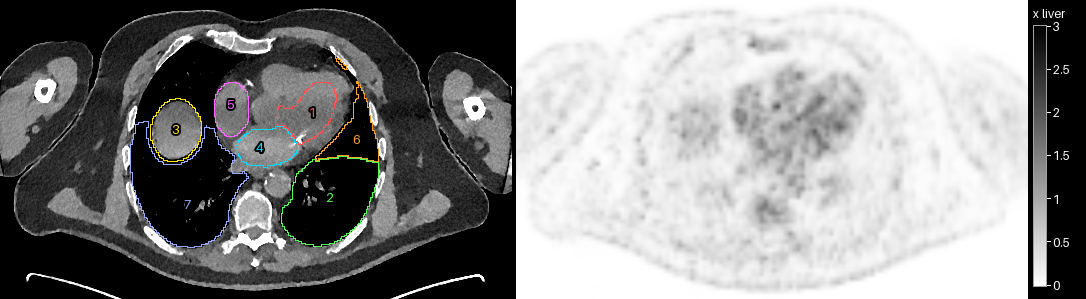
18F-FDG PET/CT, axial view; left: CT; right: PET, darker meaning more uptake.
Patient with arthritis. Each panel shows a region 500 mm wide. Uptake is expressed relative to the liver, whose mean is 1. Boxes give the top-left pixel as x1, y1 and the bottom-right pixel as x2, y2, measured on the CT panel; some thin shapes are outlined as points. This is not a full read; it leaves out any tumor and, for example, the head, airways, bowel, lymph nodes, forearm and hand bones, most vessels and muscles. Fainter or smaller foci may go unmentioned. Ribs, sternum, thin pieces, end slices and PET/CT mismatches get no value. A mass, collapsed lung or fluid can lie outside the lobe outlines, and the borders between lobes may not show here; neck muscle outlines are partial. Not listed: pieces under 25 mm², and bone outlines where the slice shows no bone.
Lower chest and upper abdomen.
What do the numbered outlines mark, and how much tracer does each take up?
1: left ventricle, mean uptake 1.1 times the liver's
2: left lower lobe
3: liver
4: left atrium, mean uptake 0.9 times the liver's
5: right atrium, mean uptake 1.0 times the liver's
6: left upper lobe, mean uptake 0.2 times the liver's
7: right lower lobe
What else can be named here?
Right middle lobe: x1=135 y1=42 x2=240 y2=127
Myocardium: outline 320,71 339,74 347,82 347,107 339,127 325,144 313,150 303,150 301,145 322,133 331,121 337,102 334,85 328,81 312,82 291,107 281,105 280,99 301,77; mean uptake 0.8 times the liver's
Right ventricle: x1=254 y1=62 x2=308 y2=98; mean uptake 0.8 times the liver's
Aorta: x1=265 y1=171 x2=291 y2=197 and x1=252 y1=101 x2=266 y2=117; mean uptake 0.9 times the liver's
Left deep back muscles: x1=260 y1=246 x2=307 y2=267; mean uptake 0.3 times the liver's
Right deep back muscles: x1=206 y1=246 x2=250 y2=269; mean uptake 0.4 times the liver's
Left humerus: x1=465 y1=96 x2=486 y2=120; mean uptake 0.1 times the liver's
Right humerus: x1=34 y1=79 x2=54 y2=103; mean uptake 0.1 times the liver's
Sternum: x1=232 y1=34 x2=270 y2=53
Vertebrae (parts of three levels): x1=235 y1=191 x2=272 y2=230 and x1=238 y1=233 x2=248 y2=238 and x1=235 y1=236 x2=272 y2=250 and x1=224 y1=244 x2=231 y2=252 and x1=252 y1=259 x2=258 y2=266; mean uptake 1.0 times the liver's
Right ribs: x1=155 y1=39 x2=182 y2=70 and x1=127 y1=106 x2=136 y2=130 and x1=123 y1=146 x2=130 y2=170 and x1=126 y1=183 x2=137 y2=212 and x1=144 y1=226 x2=170 y2=247 and x1=163 y1=248 x2=182 y2=255
Left ribs: x1=331 y1=46 x2=354 y2=75 and x1=369 y1=102 x2=377 y2=124 and x1=378 y1=139 x2=385 y2=159 and x1=375 y1=173 x2=384 y2=196 and x1=326 y1=219 x2=367 y2=253